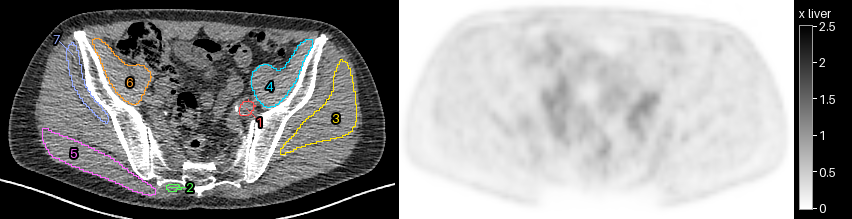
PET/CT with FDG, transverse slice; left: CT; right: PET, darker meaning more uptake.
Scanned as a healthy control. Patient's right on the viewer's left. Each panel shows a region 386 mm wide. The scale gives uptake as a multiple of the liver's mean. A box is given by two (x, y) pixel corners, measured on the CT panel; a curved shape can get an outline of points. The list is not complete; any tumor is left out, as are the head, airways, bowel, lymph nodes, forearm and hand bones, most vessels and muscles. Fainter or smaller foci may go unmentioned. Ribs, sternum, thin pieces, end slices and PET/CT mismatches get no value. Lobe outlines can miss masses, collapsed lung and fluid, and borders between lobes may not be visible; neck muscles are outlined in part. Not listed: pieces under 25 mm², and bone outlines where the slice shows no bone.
Pelvic level.
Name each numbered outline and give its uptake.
1: left iliac vein
2: right deep back muscles
3: left gluteus medius, mean uptake 0.2 times the liver's
4: left iliopsoas, mean uptake 0.3 times the liver's
5: right gluteus maximus, mean uptake 0.2 times the liver's
6: right iliopsoas, mean uptake 0.3 times the liver's
7: right gluteus minimus, mean uptake 0.3 times the liver's
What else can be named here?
Left iliac artery: (251, 95)-(256, 101)
Right iliac artery: (146, 90)-(155, 100)
Right iliac vein: (149, 95)-(162, 106)
Left deep back muscles: (219, 187)-(230, 194)
Left gluteus maximus: outline (337, 141) (350, 142) (350, 151) (339, 163) (288, 181) (271, 191) (252, 194) (251, 188) (286, 159); mean uptake 0.2 times the liver's
Right gluteus medius: outline (54, 53) (64, 55) (65, 75) (74, 98) (118, 139) (119, 151) (112, 151) (81, 135) (54, 131) (40, 120) (40, 93) (49, 58); mean uptake 0.3 times the liver's
Left gluteus minimus: outline (328, 48) (335, 51) (339, 60) (327, 95) (312, 114) (302, 120) (293, 120) (296, 111) (313, 95) (320, 56); mean uptake 0.2 times the liver's
Left ilium: outline (322, 35) (327, 38) (316, 64) (312, 95) (285, 122) (264, 171) (255, 180) (248, 181) (249, 150) (256, 122) (293, 90) (306, 56) (314, 41); mean uptake 0.4 times the liver's
Right ilium: outline (75, 31) (84, 31) (111, 89) (138, 111) (148, 142) (148, 175) (145, 178) (132, 169) (111, 116) (86, 86) (85, 64) (79, 42) (74, 37); mean uptake 0.4 times the liver's
Sacrum: outline (251, 125) (253, 132) (245, 167) (247, 175) (245, 180) (239, 181) (239, 186) (220, 183) (199, 195) (179, 181) (157, 184) (157, 178) (152, 177) (148, 132) (155, 139) (162, 161) (171, 172) (182, 170) (185, 162) (211, 162) (217, 172) (225, 173) (236, 161); mean uptake 0.3 times the liver's